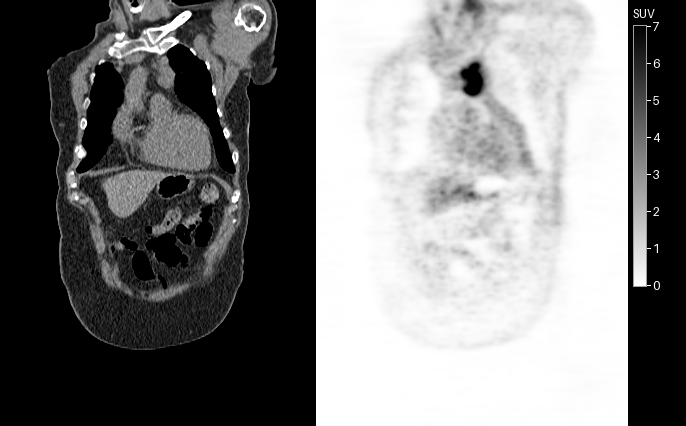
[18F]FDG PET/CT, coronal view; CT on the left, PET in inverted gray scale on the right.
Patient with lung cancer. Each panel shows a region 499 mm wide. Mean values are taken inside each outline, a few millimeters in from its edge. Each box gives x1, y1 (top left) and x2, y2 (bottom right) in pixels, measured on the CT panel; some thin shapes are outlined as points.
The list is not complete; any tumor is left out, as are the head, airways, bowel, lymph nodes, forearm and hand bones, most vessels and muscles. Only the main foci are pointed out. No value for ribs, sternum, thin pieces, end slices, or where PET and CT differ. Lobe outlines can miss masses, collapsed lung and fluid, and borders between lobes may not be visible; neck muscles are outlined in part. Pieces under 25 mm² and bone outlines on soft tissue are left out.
The plane lies in the front part of the trunk.
Anatomy and uptake:
Liver: x1=101 y1=169 x2=171 y2=217; SUVmean about 2.2
Right middle lobe: x1=77 y1=113 x2=114 y2=172; SUVmean about 0.1
Left upper lobe: outline 175,45 181,45 187,49 197,60 203,62 206,68 210,77 210,89 215,103 218,125 226,141 229,157 234,167 232,172 219,164 216,157 214,139 211,134 212,129 199,113 192,110 175,93 176,73 175,69 169,65 168,57 169,49; SUVmean about 0.5
Right upper lobe: x1=87 y1=64 x2=121 y2=121; SUVmean about 0.2
Stomach: x1=155 y1=173 x2=194 y2=198; SUVmean about 0.6; within 1 cm of its outline or inside it: peak SUV 5.2 in this picture
Myocardium: outline 179,113 194,114 207,129 211,146 211,159 204,168 191,168 169,144 166,124 173,114; SUVmean about 2.3
Right atrium: x1=113 y1=111 x2=129 y2=140; SUVmean about 1.3
Left ventricle: x1=175 y1=120 x2=206 y2=164; SUVmean about 2.0
Right ventricle: x1=138 y1=105 x2=190 y2=168; SUVmean about 2.2
Aorta: x1=124 y1=69 x2=144 y2=112; SUVmean about 1.8
Pulmonary artery: x1=150 y1=94 x2=168 y2=106; SUVmean about 1.2
Left clavicle: outline 183,11 189,11 189,16 184,22 174,27 157,42 152,44 149,42 144,33 147,28 158,28 172,23; SUVmean about 1.8
Right clavicle: x1=116 y1=34 x2=123 y2=42
Left humerus: x1=235 y1=2 x2=265 y2=31; SUVmean about 1.0
Sternum: x1=118 y1=38 x2=153 y2=57
Right ribs: x1=99 y1=60 x2=103 y2=63 and x1=91 y1=73 x2=93 y2=83 and x1=83 y1=98 x2=89 y2=106 and x1=80 y1=118 x2=86 y2=128 and x1=75 y1=146 x2=84 y2=157
Left ribs: x1=163 y1=38 x2=177 y2=48 and x1=190 y1=49 x2=195 y2=55 and x1=205 y1=62 x2=208 y2=68 and x1=212 y1=86 x2=215 y2=95 and x1=216 y1=109 x2=220 y2=115 and x1=223 y1=128 x2=228 y2=136 and x1=232 y1=152 x2=237 y2=160 and x1=235 y1=190 x2=238 y2=196
An area of increased uptake lies in the chest, near the midline, next to the aorta and the pulmonary artery, covering x1=143 y1=60 x2=169 y2=97; peak over SUV 7, where the scale ends. Focal uptake in the lower neck, left of the midline, at x1=146 y1=0 x2=166 y2=18: peak SUV 5.6 in this picture.